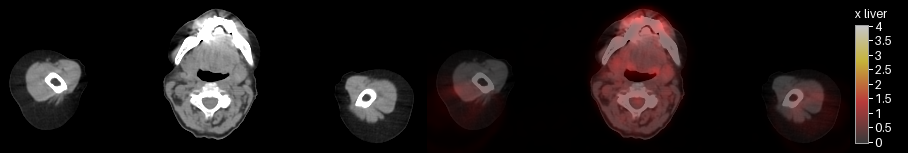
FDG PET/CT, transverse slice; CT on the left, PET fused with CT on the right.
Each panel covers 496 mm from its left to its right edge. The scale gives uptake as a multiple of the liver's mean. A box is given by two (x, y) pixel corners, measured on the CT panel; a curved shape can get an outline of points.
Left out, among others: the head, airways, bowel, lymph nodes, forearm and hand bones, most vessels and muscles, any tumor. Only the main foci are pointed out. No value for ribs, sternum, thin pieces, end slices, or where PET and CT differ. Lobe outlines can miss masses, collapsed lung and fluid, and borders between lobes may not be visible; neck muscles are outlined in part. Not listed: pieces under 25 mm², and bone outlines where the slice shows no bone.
Level of the upper cervical spine.
| Structure | Location | Uptake |
|---|---|---|
| left humerus | (356, 88)-(376, 106) | about 0.3 x liver |
| right humerus | (45, 72)-(65, 92) | about 0.1 x liver |
| cervical vertebrae (parts of two levels) | (206, 83)-(213, 86) and (190, 86)-(229, 118) | - |